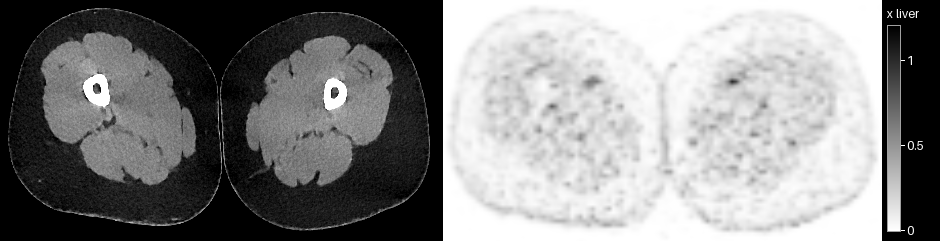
FDG PET/CT, axial slice; CT on the left, PET in inverted gray scale on the right.
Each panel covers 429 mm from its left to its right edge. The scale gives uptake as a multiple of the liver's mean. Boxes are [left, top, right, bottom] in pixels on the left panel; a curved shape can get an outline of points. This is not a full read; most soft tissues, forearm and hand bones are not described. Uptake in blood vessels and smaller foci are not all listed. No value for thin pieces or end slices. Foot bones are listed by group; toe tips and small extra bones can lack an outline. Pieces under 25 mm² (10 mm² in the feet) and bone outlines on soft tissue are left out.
The slice passes through the thighs.
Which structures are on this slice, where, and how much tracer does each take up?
Outlined structures:
Left femur: [324, 77, 347, 108]; mean uptake 0.1 times the liver's
Right femur: [82, 72, 109, 105]; mean uptake 0.1 times the liver's